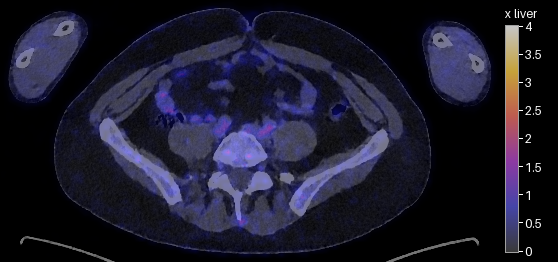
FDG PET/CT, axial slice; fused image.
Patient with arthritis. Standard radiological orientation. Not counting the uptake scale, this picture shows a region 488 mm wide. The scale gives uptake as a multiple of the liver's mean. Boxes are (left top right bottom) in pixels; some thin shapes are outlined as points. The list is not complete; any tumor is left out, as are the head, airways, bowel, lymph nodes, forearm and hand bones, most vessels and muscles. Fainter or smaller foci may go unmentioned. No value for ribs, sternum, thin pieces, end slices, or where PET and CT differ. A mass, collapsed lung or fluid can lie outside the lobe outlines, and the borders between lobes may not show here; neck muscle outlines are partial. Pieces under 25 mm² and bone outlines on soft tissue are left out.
Level of the iliac crests.
[{"structure": "left iliac artery", "location": "(264 118 275 130)"}, {"structure": "right iliac artery", "location": "(218 114 231 125)"}, {"structure": "left iliac vein", "location": "(243 123 269 142)", "uptake": "mean uptake 0.9 times the liver's"}, {"structure": "right iliac vein", "location": "(212 123 225 137)"}, {"structure": "left deep back muscles", "location": "(247 194 288 233)", "uptake": "mean uptake 0.2 times the liver's"}, {"structure": "right deep back muscles", "location": "(183 185 232 228)", "uptake": "mean uptake 0.3 times the liver's"}, {"structure": "left gluteus medius", "location": "outline 369,160 375,160 375,165 362,182 325,201 313,202 321,188 336,175", "uptake": "mean uptake 0.2 times the liver's"}, {"structure": "right gluteus medius", "location": "outline 110,151 117,152 145,172 157,191 147,190 127,176 116,165", "uptake": "mean uptake 0.3 times the liver's"}, {"structure": "left psoas", "location": "(272 121 314 159)", "uptake": "mean uptake 0.2 times the liver's"}, {"structure": "right psoas", "location": "(169 125 212 157)", "uptake": "mean uptake 0.2 times the liver's"}, {"structure": "right iliacus", "location": "(141 149 163 165)"}, {"structure": "left ilium", "location": "outline 382,128 388,137 387,147 382,152 320,185 301,216 291,210 291,197 305,180 358,154", "uptake": "mean uptake 0.5 times the liver's"}, {"structure": "right ilium", "location": "outline 104,117 114,122 128,147 172,177 180,190 181,201 168,204 158,185 143,169 128,161 99,136 99,123", "uptake": "mean uptake 0.5 times the liver's"}, {"structure": "sacrum", "location": "(279 173 293 182)"}, {"structure": "vertebra", "location": "(214 133 266 167) and outline 222,176 226,176 234,193 241,194 239,196 239,218 237,218 234,210 234,197 226,190 213,187 213,183 and (247 177 266 193)", "uptake": "mean uptake 0.7 times the liver's"}]